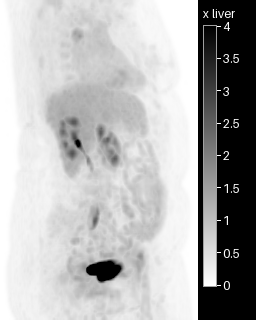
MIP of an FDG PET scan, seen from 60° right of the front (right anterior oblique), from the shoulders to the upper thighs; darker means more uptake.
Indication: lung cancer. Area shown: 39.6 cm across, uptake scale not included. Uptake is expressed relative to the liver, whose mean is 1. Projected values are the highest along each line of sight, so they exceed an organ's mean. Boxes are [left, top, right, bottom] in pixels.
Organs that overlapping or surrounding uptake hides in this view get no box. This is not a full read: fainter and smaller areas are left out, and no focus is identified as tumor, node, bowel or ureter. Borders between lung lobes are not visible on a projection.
| Structure | Location | Uptake |
|---|---|---|
| heart | [82, 57, 147, 98] | up to 1.3 x liver |
| liver | [45, 78, 152, 190] | around 1.1 on the scale as projected |
| right kidney | [55, 114, 88, 168] | peak above the display maximum of 4 x liver |
| left kidney | [92, 122, 124, 175] | up to 2.6 x liver |
| bladder | [84, 257, 126, 283] | peak above the display maximum of 4 x liver |
There is a focus of increased uptake in the chest, left of the midline (up to 1.6 x liver), at [72, 30, 81, 38].
Further increased uptake at [92, 212, 99, 225] (up to 2.5 x liver) lies outside the named organs, though on this projection it may overlap them.